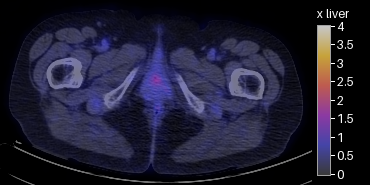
FDG PET/CT, axial slice; fused image.
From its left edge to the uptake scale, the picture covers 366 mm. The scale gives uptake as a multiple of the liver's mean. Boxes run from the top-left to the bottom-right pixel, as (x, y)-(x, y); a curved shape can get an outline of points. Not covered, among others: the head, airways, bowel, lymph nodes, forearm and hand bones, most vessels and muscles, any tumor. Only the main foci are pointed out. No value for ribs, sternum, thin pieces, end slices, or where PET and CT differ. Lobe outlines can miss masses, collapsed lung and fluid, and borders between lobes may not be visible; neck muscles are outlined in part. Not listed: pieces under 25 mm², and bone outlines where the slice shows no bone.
The slice passes through the pelvis.
Structures:
- Left gluteus maximus: (176, 112)-(264, 162); mean uptake 0.2 times the liver's
- Right gluteus maximus: (44, 101)-(129, 156); mean uptake 0.3 times the liver's
- Left iliopsoas: (225, 63)-(237, 74)
- Right iliopsoas: (74, 49)-(89, 64)
- Left inferior pubic (ischiopubic) ramus and ischium: outline (176, 74) (181, 77) (188, 90) (203, 102) (201, 113) (198, 114) (188, 103) (175, 78)
- Right inferior pubic (ischiopubic) ramus and ischium: outline (134, 69) (136, 72) (121, 97) (117, 103) (108, 108) (104, 104) (103, 96) (117, 88)
- Left femur: (230, 68)-(264, 99); mean uptake 0.3 times the liver's
- Right femur: (46, 58)-(81, 88); mean uptake 0.3 times the liver's